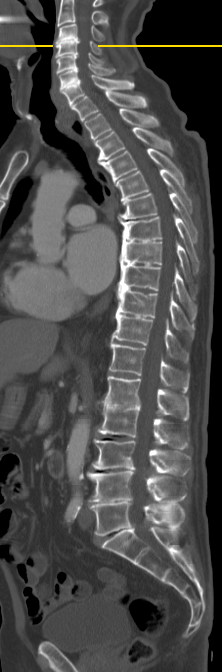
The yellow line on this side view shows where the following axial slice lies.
The line runs through the body of C4.
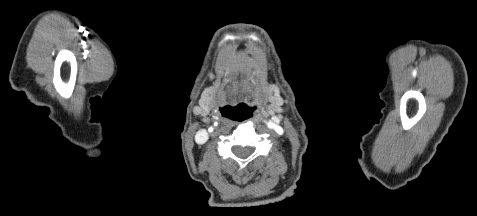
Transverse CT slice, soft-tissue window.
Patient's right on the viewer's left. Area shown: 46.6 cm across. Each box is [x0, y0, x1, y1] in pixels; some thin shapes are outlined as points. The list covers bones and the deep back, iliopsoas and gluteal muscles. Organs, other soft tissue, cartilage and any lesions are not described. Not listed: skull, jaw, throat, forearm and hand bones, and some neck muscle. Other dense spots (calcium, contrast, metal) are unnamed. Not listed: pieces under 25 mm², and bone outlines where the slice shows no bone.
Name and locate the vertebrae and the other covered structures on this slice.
Anatomy:
C4: [218, 122, 269, 166]
Left humerus: [400, 90, 425, 130]
Right humerus: [53, 49, 76, 99]